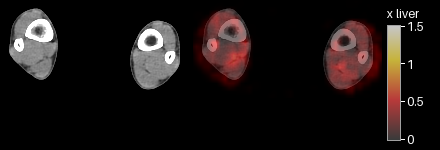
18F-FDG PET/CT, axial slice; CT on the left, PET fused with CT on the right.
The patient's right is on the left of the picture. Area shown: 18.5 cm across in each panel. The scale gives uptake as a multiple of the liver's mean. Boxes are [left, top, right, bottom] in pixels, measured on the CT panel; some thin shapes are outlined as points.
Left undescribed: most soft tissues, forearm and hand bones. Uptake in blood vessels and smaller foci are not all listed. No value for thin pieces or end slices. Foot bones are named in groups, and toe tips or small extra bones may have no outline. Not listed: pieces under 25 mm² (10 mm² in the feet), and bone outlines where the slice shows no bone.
Lower legs.
Left fibula at [165, 51, 174, 63]. Right fibula: [14, 38, 23, 51]. Left tibia, [138, 28, 162, 51], about 0.1 x liver. Right tibia [25, 18, 53, 42]: about 0.1 x liver.